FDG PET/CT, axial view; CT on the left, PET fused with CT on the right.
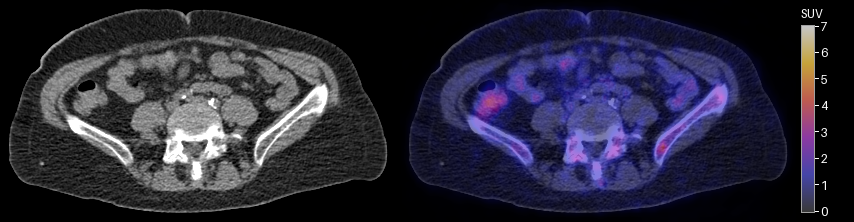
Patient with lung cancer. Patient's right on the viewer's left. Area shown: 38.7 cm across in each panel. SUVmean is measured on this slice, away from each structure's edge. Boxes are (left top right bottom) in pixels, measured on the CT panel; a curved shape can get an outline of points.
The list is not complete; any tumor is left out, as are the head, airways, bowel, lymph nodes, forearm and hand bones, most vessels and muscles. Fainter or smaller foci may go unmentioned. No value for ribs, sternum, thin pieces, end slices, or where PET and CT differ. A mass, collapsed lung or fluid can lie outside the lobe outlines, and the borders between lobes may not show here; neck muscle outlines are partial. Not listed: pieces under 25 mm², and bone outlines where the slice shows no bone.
Lower abdomen, at the iliac crests.
Left common iliac artery at (209 98 219 107). Right common iliac artery at (174 90 191 98). The left common iliac vein is at (188 96 207 103). Right common iliac vein: (166 99 178 111). Left deep back muscles, (206 158 253 189), SUVmean about 0.8. The right deep back muscles are at (132 158 190 191), SUVmean about 0.7. Left gluteus medius, outline 308,115 315,116 315,126 278,154 268,155 277,139, SUVmean about 0.7. Right gluteus medius: (86 138 115 155). The left psoas is at (222 96 255 124), SUVmean about 0.8. Right psoas (131 102 164 135): SUVmean about 0.8. The left ilium is at outline 319,84 327,87 327,100 322,111 309,112 294,121 268,147 259,166 254,160 254,147 259,136 292,112, SUVmean about 2.1. The right ilium is at outline 66,115 76,116 121,141 131,153 130,163 123,163 101,141 72,131, SUVmean about 1.7. Vertebrae (parts of two levels), outline 214,124 218,124 226,135 241,138 226,143 224,151 205,151 207,138 182,140 182,149 172,152 165,161 165,141 169,136 175,136 177,130 199,135 and (208 150 218 157) and (169 152 187 161) and (192 164 201 178), SUVmean about 1.9.